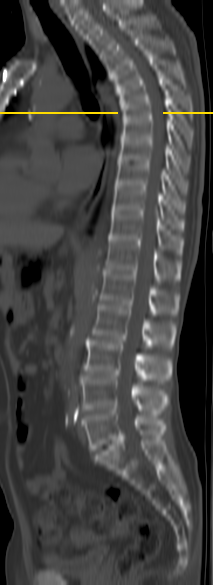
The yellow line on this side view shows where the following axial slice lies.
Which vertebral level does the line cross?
The line runs through the body of T6.
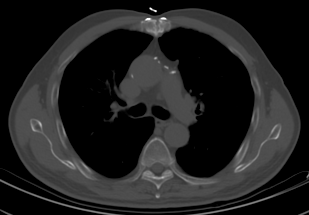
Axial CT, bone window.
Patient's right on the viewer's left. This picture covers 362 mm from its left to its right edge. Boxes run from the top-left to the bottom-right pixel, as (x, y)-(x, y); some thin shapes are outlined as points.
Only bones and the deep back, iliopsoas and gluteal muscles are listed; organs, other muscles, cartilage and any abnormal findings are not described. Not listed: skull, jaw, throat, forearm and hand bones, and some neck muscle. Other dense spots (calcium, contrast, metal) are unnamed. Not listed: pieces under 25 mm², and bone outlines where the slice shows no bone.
The T6 vertebra is at (142, 138)-(171, 166) and (141, 173)-(172, 187). The part of T7 is at (163, 170)-(170, 175). Left 3rd rib at (230, 48)-(245, 62). Left 4th rib: (251, 78)-(260, 95). The left 5th rib is at (251, 110)-(258, 129). Left 6th rib at (235, 142)-(248, 164). Left 7th rib at outline (171, 168) (175, 168) (189, 177) (206, 179) (212, 182) (207, 182) (205, 184) (190, 184) (175, 174). The right 3rd rib is at (58, 53)-(74, 70). The right 4th rib is at (51, 85)-(58, 104). Right 5th rib at (57, 121)-(66, 147). Right 6th rib: (80, 162)-(94, 179). Sternum: (140, 17)-(170, 35). Left scapula at outline (277, 124) (280, 125) (278, 136) (274, 139) (268, 139) (261, 146) (257, 157) (242, 170) (235, 172) (234, 170) (237, 166) (250, 161) (256, 156) (261, 143). The right scapula is at outline (31, 119) (38, 120) (41, 123) (42, 130) (49, 139) (54, 153) (59, 158) (70, 161) (76, 167) (75, 169) (67, 166) (52, 153) (46, 137) (32, 129). Left deep back muscles: (162, 180)-(188, 193). Right deep back muscles: (127, 181)-(153, 195).